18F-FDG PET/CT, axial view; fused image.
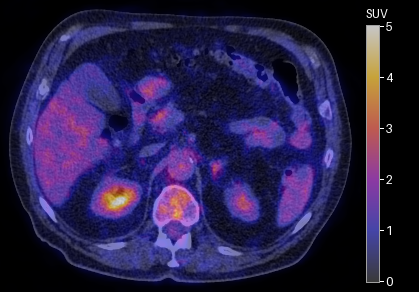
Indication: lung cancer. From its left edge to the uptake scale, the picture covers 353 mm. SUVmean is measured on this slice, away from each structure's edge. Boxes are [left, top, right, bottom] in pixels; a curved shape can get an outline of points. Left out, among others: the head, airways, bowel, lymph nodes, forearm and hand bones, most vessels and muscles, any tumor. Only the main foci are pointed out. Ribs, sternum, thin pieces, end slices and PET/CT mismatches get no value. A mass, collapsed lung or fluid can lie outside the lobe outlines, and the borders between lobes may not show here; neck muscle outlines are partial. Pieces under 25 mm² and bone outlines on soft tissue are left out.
Abdominal level.
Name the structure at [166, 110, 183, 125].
Portal or splenic vein.
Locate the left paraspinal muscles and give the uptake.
At [181, 244, 240, 271]; mean SUV 0.8.
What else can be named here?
Spleen: [277, 166, 313, 226]; mean SUV 1.6
Aorta: [167, 152, 194, 180]; mean SUV 1.8
Left kidney: [223, 182, 259, 220]; mean SUV 1.8
Left ribs: [318, 101, 331, 117] and [326, 149, 333, 166] and [294, 212, 311, 232] and [220, 247, 242, 255]
Stomach with its contents: [138, 76, 171, 98]; mean SUV 1.9
Right kidney: [90, 175, 142, 217]; mean SUV 2.5
Liver: [35, 81, 108, 205]; mean SUV 1.8
Right ribs: [36, 84, 47, 98] and [27, 127, 31, 143] and [40, 196, 55, 222] and [96, 243, 123, 248]
Vertebrae (parts of two levels): [153, 186, 197, 246] and [183, 232, 191, 248] and [160, 239, 185, 266]; mean SUV 2.3
Gallbladder: [70, 64, 119, 111]; mean SUV 0.9
Pancreas: [152, 101, 176, 129]
Right paraspinal muscles: [104, 241, 166, 266]; mean SUV 0.7
Left adrenal: [209, 159, 226, 172]
IVC: [140, 144, 160, 155]
Increased uptake in or close to the right kidney lies at [109, 196, 127, 207]; peak above the display maximum of SUV 5.